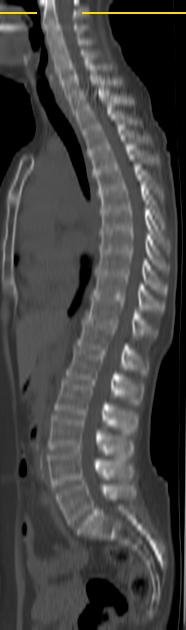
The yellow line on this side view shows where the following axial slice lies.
The slice is at C2.
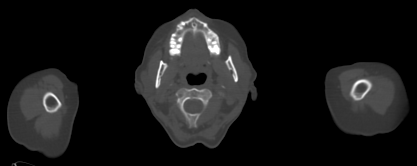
Transverse CT slice, bone window.
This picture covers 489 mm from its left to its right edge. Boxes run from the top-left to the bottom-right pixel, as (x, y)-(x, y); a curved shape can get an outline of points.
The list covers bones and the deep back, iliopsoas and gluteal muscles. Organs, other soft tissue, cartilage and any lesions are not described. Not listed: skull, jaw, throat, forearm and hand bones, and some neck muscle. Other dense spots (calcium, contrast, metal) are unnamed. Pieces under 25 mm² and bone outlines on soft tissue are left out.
| Structure | Location |
|---|---|
| C2 | (175, 88)-(210, 126) |
| left humerus | (350, 78)-(373, 99) |
| right humerus | (42, 91)-(60, 112) |